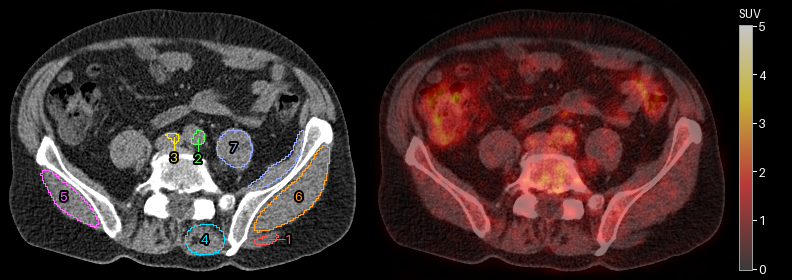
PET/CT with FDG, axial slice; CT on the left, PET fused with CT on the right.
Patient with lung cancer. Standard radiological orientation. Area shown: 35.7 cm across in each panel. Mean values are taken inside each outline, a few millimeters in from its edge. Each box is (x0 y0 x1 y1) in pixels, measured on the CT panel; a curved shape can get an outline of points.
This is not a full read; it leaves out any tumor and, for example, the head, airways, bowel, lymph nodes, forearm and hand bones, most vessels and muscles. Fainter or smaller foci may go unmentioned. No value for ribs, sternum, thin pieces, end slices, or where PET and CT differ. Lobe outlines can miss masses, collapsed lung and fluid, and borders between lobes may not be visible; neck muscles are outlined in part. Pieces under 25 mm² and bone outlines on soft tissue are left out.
Pelvis.
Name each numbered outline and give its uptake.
1: left gluteus maximus
2: left common iliac artery
3: inferior vena cava
4: left deep back muscles, SUVmean 0.7
5: right gluteus medius, SUVmean 0.6
6: left gluteus medius, SUVmean 0.8
7: left psoas and iliacus, SUVmean 0.8
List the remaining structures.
Right common iliac vein: (157 138 167 147)
Right deep back muscles: (125 213 172 252); SUVmean 0.8
Right psoas: (111 131 149 167); SUVmean 0.8
Right iliacus: (70 165 99 187)
Left ilium: outline 313,116 329,124 332,134 329,143 324,141 317,147 303,167 258,208 243,243 228,255 231,247 228,235 240,201 250,191 272,187 293,169 301,155 305,127; SUVmean 1.3
Right ilium: outline 43,136 52,139 62,164 80,182 98,191 112,204 121,225 115,238 103,229 93,205 79,190 36,160; SUVmean 1.2
Sacrum: (219 195 235 209) and (204 201 212 207)
Vertebra: (136 154 219 192) and (148 199 167 217) and (193 207 210 218); SUVmean 2.0